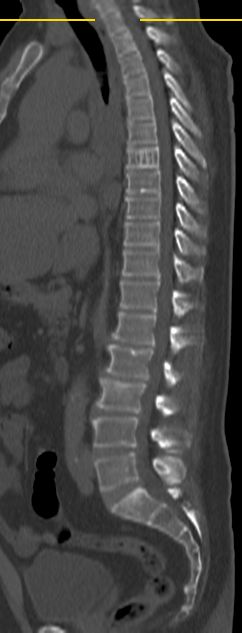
The yellow line on this side view shows where the following axial slice lies.
The slice is at T1.
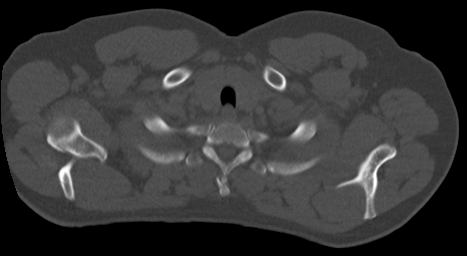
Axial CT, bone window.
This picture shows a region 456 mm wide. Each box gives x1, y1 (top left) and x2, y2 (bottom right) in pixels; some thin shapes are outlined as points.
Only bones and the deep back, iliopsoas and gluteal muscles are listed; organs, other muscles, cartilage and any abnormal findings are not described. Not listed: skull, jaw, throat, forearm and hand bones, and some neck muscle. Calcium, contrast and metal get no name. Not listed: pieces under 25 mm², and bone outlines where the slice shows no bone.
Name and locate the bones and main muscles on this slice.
Anatomy:
- T1 vertebra: outline 220,124 237,124 247,135 251,150 250,159 238,163 228,172 225,181 228,193 223,196 217,180 220,181 223,174 220,166 201,148 212,127
- Part of T2: x1=186 y1=154 x2=200 y2=165 and x1=252 y1=161 x2=265 y2=173
- Left 1st rib: x1=288 y1=123 x2=314 y2=142 and x1=250 y1=132 x2=267 y2=141
- Left 2nd rib: x1=265 y1=160 x2=316 y2=174
- Right 1st rib: x1=146 y1=118 x2=176 y2=134 and x1=186 y1=127 x2=207 y2=133
- Right 2nd rib: x1=141 y1=149 x2=159 y2=160
- Left clavicle: x1=262 y1=66 x2=286 y2=90
- Right clavicle: x1=161 y1=67 x2=191 y2=88
- Right humerus: x1=51 y1=113 x2=69 y2=125
- Left scapula: outline 382,143 394,147 396,154 378,168 375,215 364,218 363,190 356,185 339,185 354,178 358,164
- Right scapula: outline 70,117 77,121 84,135 106,150 102,160 91,156 74,163 71,168 72,199 65,195 58,179 58,172 69,156 47,141 49,127 60,125
- Left deep back muscles: x1=231 y1=167 x2=262 y2=196
- Right deep back muscles: x1=186 y1=161 x2=217 y2=191